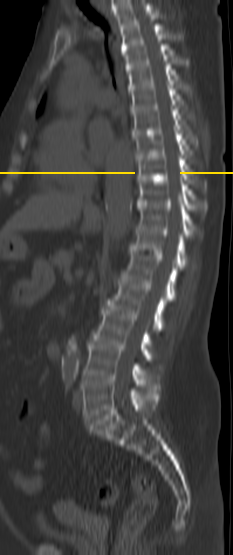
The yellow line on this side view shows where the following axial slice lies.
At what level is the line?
The slice is at T9.
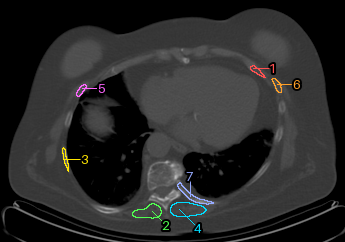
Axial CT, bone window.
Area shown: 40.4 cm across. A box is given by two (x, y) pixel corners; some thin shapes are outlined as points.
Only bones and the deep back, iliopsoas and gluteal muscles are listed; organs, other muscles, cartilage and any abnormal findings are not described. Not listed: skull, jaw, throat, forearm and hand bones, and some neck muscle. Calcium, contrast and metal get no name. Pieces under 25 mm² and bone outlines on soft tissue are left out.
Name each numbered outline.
1: left rib
2: right deep back muscles
3: right rib
4: left deep back muscles
5: right rib
6: left rib
7: left rib
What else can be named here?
T9 vertebra: (147, 161)-(176, 190) and (148, 193)-(179, 209)
Part of T10: (169, 189)-(178, 194)
Right ribs: (106, 69)-(114, 76) and (65, 111)-(71, 127) and (94, 205)-(121, 213)
Left ribs: (279, 98)-(285, 113) and (275, 127)-(282, 141) and (250, 163)-(269, 183)